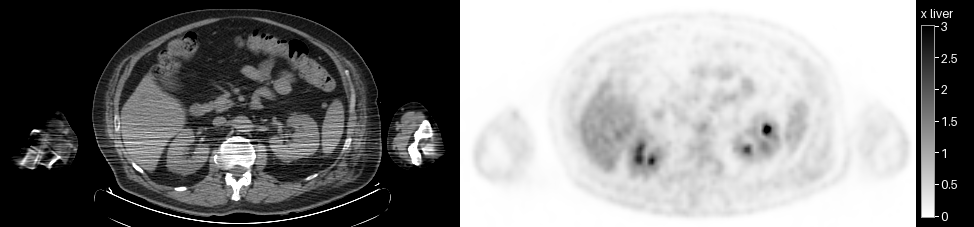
FDG PET/CT, axial slice; CT on the left, PET in inverted gray scale on the right.
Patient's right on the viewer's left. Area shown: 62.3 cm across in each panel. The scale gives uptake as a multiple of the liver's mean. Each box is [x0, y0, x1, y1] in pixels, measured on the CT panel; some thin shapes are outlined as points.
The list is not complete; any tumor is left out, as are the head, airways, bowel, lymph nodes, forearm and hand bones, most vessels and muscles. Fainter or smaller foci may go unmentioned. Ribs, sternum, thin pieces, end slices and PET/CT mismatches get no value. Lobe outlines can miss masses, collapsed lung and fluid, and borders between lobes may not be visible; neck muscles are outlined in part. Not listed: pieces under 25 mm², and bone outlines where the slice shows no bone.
Abdomen.
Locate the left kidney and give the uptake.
At [269, 115, 318, 162]; about 1.3 x liver.
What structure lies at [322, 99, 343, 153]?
Spleen, about 0.8 x liver.
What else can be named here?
Left humerus: [408, 121, 431, 163]; about 0.3 x liver
Aorta: [233, 116, 250, 129]; about 0.8 x liver
Right paraspinal muscles: [185, 182, 231, 204]; about 0.4 x liver
Left psoas muscle: [256, 145, 264, 167]
Vertebrae (parts of two levels): [221, 137, 254, 184] and [225, 174, 230, 180] and [227, 178, 246, 199]; about 0.8 x liver
Right psoas muscle: [209, 158, 217, 173]
Left ribs: [343, 140, 350, 149] and [306, 174, 317, 179]
IVC: [213, 116, 225, 125]
Right kidney: [167, 129, 208, 175]; about 1.5 x liver
Left paraspinal muscles: [242, 179, 295, 202]; about 0.3 x liver
Liver: [121, 73, 185, 172]; mean uptake on this slice 1.0 times the whole liver's mean
Gallbladder: [160, 75, 174, 90]
Pancreas: [209, 95, 232, 111]; about 0.4 x liver
Right ribs: [114, 116, 119, 129] and [133, 163, 142, 172] and [175, 187, 185, 190]
On PET there is increased uptake at [285, 147, 289, 151] and [303, 124, 311, 134], in or next to the left kidney (highest among them: peak above the display maximum of 3 x liver). Increased uptake in or close to the right kidney lies at [175, 145, 182, 163] and [188, 157, 194, 164]; brightest of these: up to 2.9 x liver.